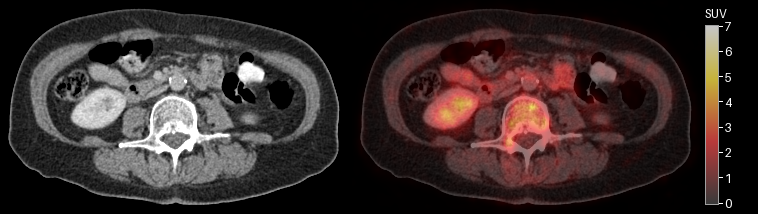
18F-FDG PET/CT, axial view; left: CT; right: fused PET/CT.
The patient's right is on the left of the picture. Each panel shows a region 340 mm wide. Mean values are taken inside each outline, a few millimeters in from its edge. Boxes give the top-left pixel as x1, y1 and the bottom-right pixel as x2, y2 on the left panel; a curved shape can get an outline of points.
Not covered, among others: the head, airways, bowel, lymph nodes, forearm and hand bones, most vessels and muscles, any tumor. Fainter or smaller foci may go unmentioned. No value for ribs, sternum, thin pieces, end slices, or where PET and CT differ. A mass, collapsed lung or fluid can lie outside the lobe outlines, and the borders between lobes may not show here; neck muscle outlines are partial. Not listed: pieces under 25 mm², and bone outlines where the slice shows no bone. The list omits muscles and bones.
Abdomen.
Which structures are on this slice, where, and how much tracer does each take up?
[{"structure": "left kidney", "location": "x1=244 y1=116 x2=254 y2=123"}, {"structure": "right kidney", "location": "x1=71 y1=87 x2=124 y2=127", "uptake": "mean SUV 3.0"}, {"structure": "aorta", "location": "x1=168 y1=73 x2=186 y2=89", "uptake": "mean SUV 1.8"}, {"structure": "IVC", "location": "x1=147 y1=87 x2=163 y2=97"}]
Increased uptake in or close to the right kidney lies at x1=92 y1=111 x2=97 y2=117 and x1=104 y1=100 x2=117 y2=108; highest among them: SUV up to 4.5 here.